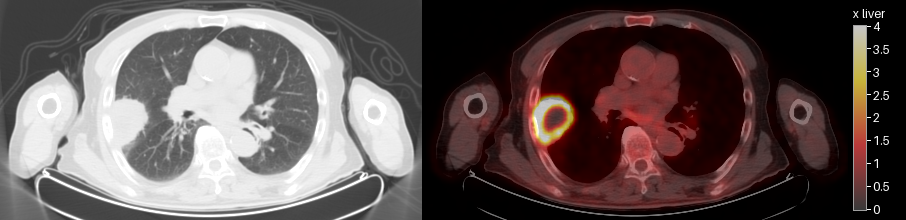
[18F]FDG PET/CT, transverse slice (lung window); CT on the left, PET fused with CT on the right.
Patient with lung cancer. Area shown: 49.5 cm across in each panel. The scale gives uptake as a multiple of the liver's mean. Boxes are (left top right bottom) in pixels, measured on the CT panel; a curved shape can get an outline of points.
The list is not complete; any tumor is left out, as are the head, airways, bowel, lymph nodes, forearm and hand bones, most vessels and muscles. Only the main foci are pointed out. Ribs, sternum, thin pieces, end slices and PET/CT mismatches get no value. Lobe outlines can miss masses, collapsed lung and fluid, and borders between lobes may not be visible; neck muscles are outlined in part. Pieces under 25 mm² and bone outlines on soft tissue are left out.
Thoracic level.
Anatomy and uptake:
Lower lobe of the left lung: (239 123 313 174) and (241 115 248 120) and (245 128 253 135); about 0.3 x liver
Lower lobe of the right lung: (123 116 207 182); about 0.4 x liver
Middle lobe of the right lung: (153 92 170 117)
Upper lobe of the left lung: (217 25 318 133); about 0.2 x liver
Upper lobe of the right lung: (116 25 221 131); about 0.3 x liver
Left atrium: (216 103 228 113)
Aorta: (195 46 225 79) and (230 130 257 156); about 0.8 x liver
Pulmonary artery: outline 234,53 249,58 251,66 247,77 236,86 217,93 193,108 178,110 177,104 181,100 223,78 228,59; about 0.7 x liver
Left paraspinal muscles: (222 178 250 194); about 0.4 x liver
Right paraspinal muscles: (183 179 213 196); about 0.5 x liver
Left humerus: (364 98 387 124); about 0.2 x liver
Right humerus: (38 93 60 117); about 0.2 x liver
Left scapula: (285 183 297 193)
Right scapula: (125 187 135 194)
Sternum: (198 15 227 26)
Vertebrae (parts of two levels): (197 128 236 180) and (215 181 220 193); about 1.1 x liver
Right ribs: (112 48 128 74) and (103 87 112 105) and (103 118 111 140) and (114 153 132 179) and (195 157 199 165)
Left ribs: (261 24 270 27) and (306 55 318 75) and (318 91 325 104) and (315 121 324 141) and (229 154 234 162) and (289 155 310 178)
An area of increased uptake lies in the chest, right of the midline, next to the upper lobe of the right lung and the lower lobe of the right lung, covering (104 94 149 147); peak above the display maximum of 4 x liver.